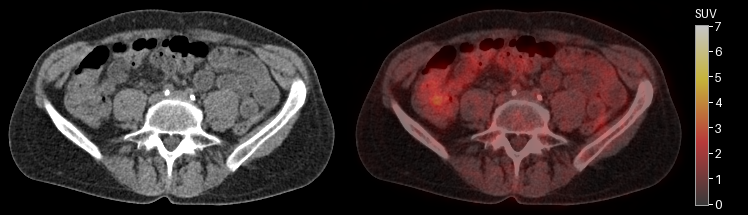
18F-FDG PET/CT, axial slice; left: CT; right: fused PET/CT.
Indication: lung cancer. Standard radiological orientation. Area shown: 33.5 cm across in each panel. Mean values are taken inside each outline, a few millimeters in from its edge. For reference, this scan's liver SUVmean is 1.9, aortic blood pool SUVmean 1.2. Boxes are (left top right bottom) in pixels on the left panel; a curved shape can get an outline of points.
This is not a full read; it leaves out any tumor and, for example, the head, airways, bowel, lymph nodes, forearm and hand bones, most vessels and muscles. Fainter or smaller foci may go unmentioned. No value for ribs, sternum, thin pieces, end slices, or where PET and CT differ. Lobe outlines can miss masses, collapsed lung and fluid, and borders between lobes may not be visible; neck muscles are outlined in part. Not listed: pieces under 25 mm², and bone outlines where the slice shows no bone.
Lower abdomen, at the iliac crests.
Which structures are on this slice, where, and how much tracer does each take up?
Anatomy and uptake:
Left common iliac artery: (186 89 196 99)
Right common iliac artery: (162 85 171 95)
Left common iliac vein: (171 91 187 99)
Right common iliac vein: (149 92 161 104)
Left deep back muscles: (176 159 222 195); SUVmean 0.7
Right deep back muscles: (106 152 164 192); SUVmean 0.8
Left gluteus medius: outline 293,119 295,124 290,135 278,148 262,158 252,159 271,137
Left psoas: (205 91 236 127); SUVmean 1.1
Right psoas: (114 89 145 124); SUVmean 1.0
Left ilium: outline 297,77 304,82 304,102 235,170 229,170 226,165 228,157 237,146 255,136 279,115; SUVmean 1.0
Right ilium: outline 43,99 98,148 101,159 92,156 55,125; SUVmean 0.8
Vertebra: outline 163,100 178,100 195,106 201,112 199,127 219,140 218,144 183,151 171,163 170,175 166,160 155,144 137,147 135,141 125,139 145,125 149,109; SUVmean 1.1